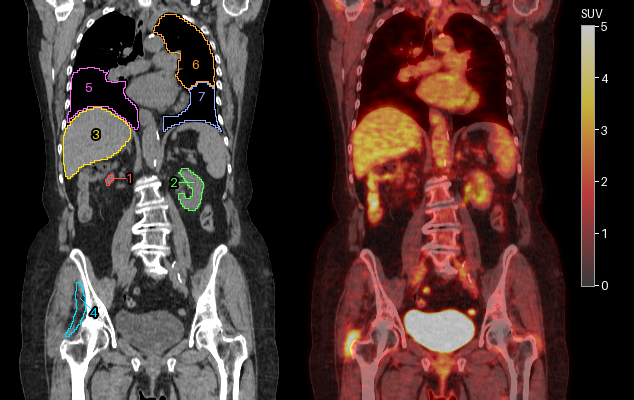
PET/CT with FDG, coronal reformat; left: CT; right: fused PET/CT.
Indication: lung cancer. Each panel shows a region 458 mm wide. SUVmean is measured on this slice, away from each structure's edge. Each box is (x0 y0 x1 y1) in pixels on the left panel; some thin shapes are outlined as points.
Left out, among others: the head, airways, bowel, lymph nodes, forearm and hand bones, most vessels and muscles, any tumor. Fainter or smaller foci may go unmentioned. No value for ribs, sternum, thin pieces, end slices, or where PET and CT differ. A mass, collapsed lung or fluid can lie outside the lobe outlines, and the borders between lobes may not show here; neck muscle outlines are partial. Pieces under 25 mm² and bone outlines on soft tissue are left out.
The plane lies in the middle of the trunk.
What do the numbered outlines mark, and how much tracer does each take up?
1: right kidney
2: left kidney, SUVmean 2.3
3: liver, SUVmean 3.1
4: right gluteus minimus, SUVmean 0.9
5: right lower lobe, SUVmean 0.7
6: left upper lobe, SUVmean 0.6
7: left lower lobe, SUVmean 0.5
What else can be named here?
Left adrenal gland: (166 151 174 160)
Right adrenal gland: (121 139 130 152)
Urinary bladder: (115 312 183 350); peak above SUV 5, the top of the scale
Right middle lobe: (95 67 108 71)
Right upper lobe: (73 11 133 71); SUVmean 0.6
Pancreas: (188 158 195 162)
Spleen: (171 121 228 178) and (174 147 177 152); SUVmean 2.2
Myocardium: (173 93 188 111)
Left atrium: (130 74 174 106); SUVmean 2.7
Aorta: (142 125 158 166) and (145 35 162 50); SUVmean 2.5
Left iliac artery: (172 261 177 271) and (178 274 184 281)
Left iliac vein: outline 163,258 176,270 177,280 184,282 187,294 183,294 177,282 169,276 167,268 164,266; SUVmean 2.5
Right iliac vein: (123 260 133 283)
Portal and splenic vein: (187 151 191 157)
Pulmonary artery: (119 61 147 74) and (153 53 169 67); SUVmean 2.5
Left gluteus medius: (220 254 248 331); SUVmean 1.0
Right gluteus medius: (46 260 74 345); SUVmean 1.0 away from the focus
Left gluteus minimus: outline 216,284 220,286 223,310 234,330 233,332 227,331 219,318 214,299; SUVmean 0.9
Left psoas: (169 204 189 274); SUVmean 1.0
Left iliopsoas: (191 263 210 299); SUVmean 0.7
Right iliopsoas: outline 128,207 132,209 133,220 127,273 123,280 118,282 109,303 105,306 101,303 90,283 89,268 98,279 111,279 114,276 112,247 120,219; SUVmean 0.9
Left ilium and acetabulum: outline 221,244 226,247 226,252 221,256 218,263 213,286 215,313 220,325 219,327 210,327 209,325 200,329 193,337 192,345 189,346 188,342 197,302 210,280 213,256 217,247; SUVmean 1.2
Left inferior pubic (ischiopubic) ramus: (166 358 174 371)
Right ilium and acetabulum: outline 73,249 78,249 83,256 91,287 103,305 113,330 115,346 112,346 111,339 100,329 82,325 87,315 86,295 81,275 75,263 70,259 70,253; SUVmean 1.2
Right inferior pubic (ischiopubic) ramus: (131 358 139 371)
Left clavicle: (191 0 198 6)
Left femur: (196 325 246 399); SUVmean 0.8
Right femur: (60 326 107 399); SUVmean 0.8
Left humerus: (222 0 247 17); SUVmean 0.7
Right humerus: (46 0 72 10); SUVmean 0.5
Right scapula: (54 4 72 22); SUVmean 1.1
Vertebrae (parts of six levels): (137 0 151 6) and (137 177 153 183) and (136 182 162 204) and (133 205 167 227) and (133 228 169 248) and (137 251 165 273); SUVmean 1.6
Right ribs: (103 7 113 15) and (87 19 93 27) and (76 35 81 43) and (70 51 75 59) and (67 67 70 74) and (67 82 70 90) and (65 100 69 110) and (61 121 64 129) and (57 144 60 153) and (59 175 62 183)
Left ribs: (182 16 193 22) and (201 26 207 34) and (210 42 214 48) and (214 56 219 62) and (216 68 220 76) and (216 81 221 88) and (216 98 220 104) and (218 116 222 124) and (224 137 227 145) and (227 165 230 173)
Focal uptake at the edge of the right gluteus medius, at (57 333 64 346): peak above SUV 5, the top of the scale.
Further areas of uptake in the abdomen or pelvis: (81 202 86 204); peak above SUV 5, the top of the scale.